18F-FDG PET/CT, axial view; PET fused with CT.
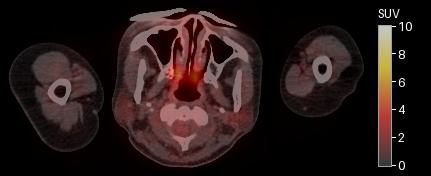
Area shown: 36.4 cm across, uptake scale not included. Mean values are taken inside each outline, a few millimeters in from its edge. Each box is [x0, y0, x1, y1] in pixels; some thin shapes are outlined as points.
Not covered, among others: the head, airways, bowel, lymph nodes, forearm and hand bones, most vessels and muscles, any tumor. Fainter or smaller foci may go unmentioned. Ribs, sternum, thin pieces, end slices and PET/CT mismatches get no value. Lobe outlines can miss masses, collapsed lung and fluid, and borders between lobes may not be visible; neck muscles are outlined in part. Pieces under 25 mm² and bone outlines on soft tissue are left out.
Level of the upper cervical spine.
[{"structure": "left humerus", "location": "[313, 56, 331, 82]", "uptake": "mean SUV 0.3"}, {"structure": "right humerus", "location": "[48, 78, 70, 105]", "uptake": "mean SUV 0.5"}, {"structure": "cervical vertebrae (parts of two levels)", "location": "[161, 104, 174, 120] and [193, 107, 207, 123] and [168, 107, 192, 121] and [175, 136, 192, 150]"}]
Focal uptake at the level of the upper neck, near the midline, in front of the spine, at [168, 62, 201, 88]: SUV up to 5.3 here.